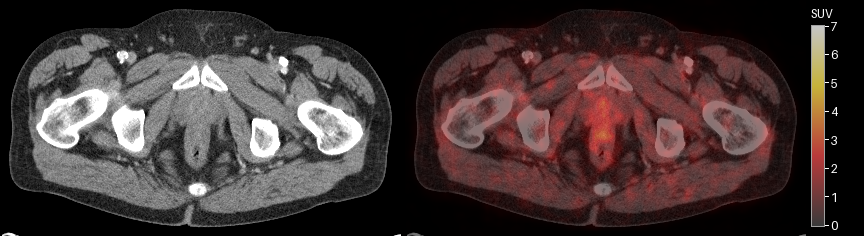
18F-FDG PET/CT, transverse slice; CT on the left, PET fused with CT on the right.
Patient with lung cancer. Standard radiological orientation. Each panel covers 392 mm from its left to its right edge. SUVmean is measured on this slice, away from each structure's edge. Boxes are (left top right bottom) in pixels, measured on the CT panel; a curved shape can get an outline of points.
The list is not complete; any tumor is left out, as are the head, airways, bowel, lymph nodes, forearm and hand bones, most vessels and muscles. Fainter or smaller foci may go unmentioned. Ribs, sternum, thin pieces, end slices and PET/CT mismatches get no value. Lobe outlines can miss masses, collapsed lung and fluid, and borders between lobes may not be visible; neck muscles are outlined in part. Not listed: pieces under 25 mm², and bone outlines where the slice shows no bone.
The slice passes through the pelvis.
[{"structure": "right femoral artery", "location": "(117 51 127 60)"}, {"structure": "left gluteus maximus", "location": "(208 158 358 211)", "uptake": "SUVmean 0.9"}, {"structure": "right gluteus maximus", "location": "(38 150 176 207)", "uptake": "SUVmean 0.8"}, {"structure": "left iliopsoas", "location": "(294 76 316 97)", "uptake": "SUVmean 1.0"}, {"structure": "right iliopsoas", "location": "(83 59 113 81)", "uptake": "SUVmean 0.8"}, {"structure": "left ischium", "location": "(251 118 279 157)", "uptake": "SUVmean 0.9"}, {"structure": "left pubic bone", "location": "(202 65 227 94)", "uptake": "SUVmean 1.3"}, {"structure": "right ischium", "location": "(112 110 144 150)", "uptake": "SUVmean 0.8"}, {"structure": "right pubic bone", "location": "(172 65 199 90)", "uptake": "SUVmean 1.0"}, {"structure": "coccyx or lowest sacrum", "location": "(189 182 208 194)"}, {"structure": "left femur", "location": "(298 101 361 154)", "uptake": "SUVmean 0.6"}, {"structure": "right femur", "location": "(37 89 107 147)", "uptake": "SUVmean 0.6"}]